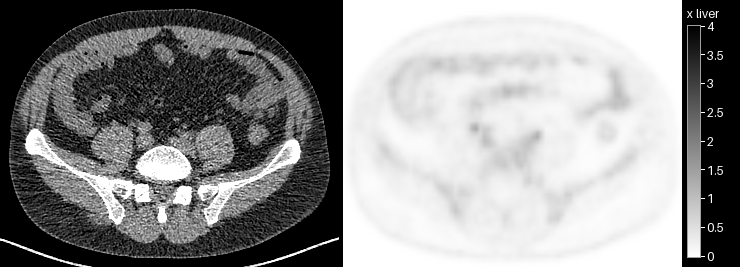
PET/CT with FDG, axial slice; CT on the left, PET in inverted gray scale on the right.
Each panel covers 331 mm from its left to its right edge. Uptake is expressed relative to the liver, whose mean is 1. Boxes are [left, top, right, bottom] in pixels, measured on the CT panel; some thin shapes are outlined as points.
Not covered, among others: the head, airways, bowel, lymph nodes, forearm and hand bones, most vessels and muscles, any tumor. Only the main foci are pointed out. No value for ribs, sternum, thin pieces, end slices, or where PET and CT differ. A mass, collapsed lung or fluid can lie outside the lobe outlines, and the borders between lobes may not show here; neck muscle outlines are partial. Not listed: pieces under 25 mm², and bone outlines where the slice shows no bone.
Pelvic level.
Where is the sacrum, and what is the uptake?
At [110, 179, 148, 198] and [196, 184, 217, 200] and [181, 187, 191, 195]; mean uptake 0.5 times the liver's.
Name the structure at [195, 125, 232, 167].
Left psoas, mean uptake 0.2 times the liver's.
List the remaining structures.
Right gluteus maximus: [87, 216, 105, 223]
Left iliac vein: [170, 138, 194, 153]
Vertebra: [136, 145, 191, 178] and [138, 195, 149, 201] and [175, 195, 185, 204] and [158, 207, 166, 220]; mean uptake 0.7 times the liver's
Left iliacus: outline 277,144 280,144 277,152 265,164 252,172 228,180 220,177 223,173 248,170 254,167 263,160 267,151
Right ilium: outline 32,128 43,134 59,158 84,173 108,179 112,195 125,210 119,224 109,217 103,198 88,181 27,150 26,138; mean uptake 0.6 times the liver's
Left ilium: outline 289,138 299,142 300,157 260,180 236,187 220,208 217,220 207,223 204,208 218,194 218,184 256,175 272,161; mean uptake 0.5 times the liver's
Right iliac vein: [135, 134, 152, 149]
Right iliopsoas: [52, 127, 131, 174]; mean uptake 0.2 times the liver's
Right deep back muscles: [124, 204, 157, 240]; mean uptake 0.2 times the liver's
Left iliac artery: [181, 131, 191, 140]
Left deep back muscles: [169, 208, 203, 241]; mean uptake 0.2 times the liver's
Right gluteus medius: outline 36,156 85,182 102,199 103,212 93,212 52,189 33,166 32,159; mean uptake 0.2 times the liver's
Right iliac artery: [138, 122, 151, 133]
Left gluteus medius: outline 284,165 288,165 291,172 276,192 242,214 224,217 224,205 233,193; mean uptake 0.2 times the liver's